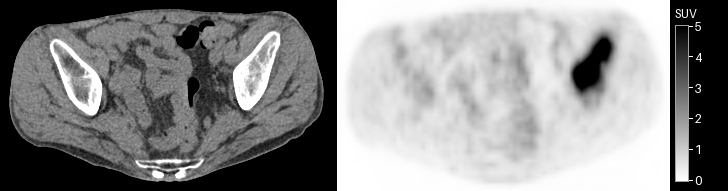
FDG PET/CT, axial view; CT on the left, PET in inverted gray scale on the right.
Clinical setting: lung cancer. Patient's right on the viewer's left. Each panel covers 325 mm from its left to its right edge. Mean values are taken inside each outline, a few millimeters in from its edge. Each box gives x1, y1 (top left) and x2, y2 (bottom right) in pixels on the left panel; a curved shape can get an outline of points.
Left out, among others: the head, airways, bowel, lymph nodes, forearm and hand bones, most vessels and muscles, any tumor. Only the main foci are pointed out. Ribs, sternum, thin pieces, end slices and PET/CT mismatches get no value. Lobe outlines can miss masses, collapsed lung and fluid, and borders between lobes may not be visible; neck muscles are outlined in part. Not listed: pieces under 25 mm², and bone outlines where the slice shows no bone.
Pelvis.
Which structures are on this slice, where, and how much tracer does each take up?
[{"structure": "left iliac artery", "location": "x1=217 y1=41 x2=223 y2=48"}, {"structure": "left iliac vein", "location": "x1=209 y1=47 x2=222 y2=63"}, {"structure": "right iliac vein", "location": "x1=109 y1=50 x2=117 y2=60"}, {"structure": "left gluteus maximus", "location": "outline 306,101 311,104 310,114 296,125 227,158 220,165 209,165 209,159 218,150 247,130", "uptake": "mean SUV 0.5"}, {"structure": "right gluteus maximus", "location": "outline 20,110 105,139 122,150 133,161 133,166 120,165 96,152 63,141 38,137 21,125", "uptake": "mean SUV 0.5"}, {"structure": "left gluteus medius", "location": "outline 294,35 302,36 310,49 313,62 310,97 299,105 257,118 264,107 287,91 297,74 298,58 292,51", "uptake": "mean SUV 0.6"}, {"structure": "right gluteus medius", "location": "x1=13 y1=49 x2=54 y2=115", "uptake": "mean SUV 0.6"}, {"structure": "left gluteus minimus", "location": "x1=263 y1=35 x2=293 y2=103", "uptake": "mean SUV 0.8"}, {"structure": "right gluteus minimus", "location": "outline 37,42 45,46 52,71 71,106 55,100 41,80 33,49", "uptake": "mean SUV 0.7"}, {"structure": "left iliopsoas muscle", "location": "x1=223 y1=16 x2=274 y2=61", "uptake": "mean SUV 0.9"}, {"structure": "right iliopsoas muscle", "location": "outline 52,29 68,30 92,49 102,50 106,56 103,71 90,68 71,46 52,35", "uptake": "mean SUV 0.7"}, {"structure": "left iliac bone", "location": "x1=233 y1=31 x2=280 y2=110", "uptake": "mean SUV 1.9 outside the focus"}, {"structure": "right iliac bone", "location": "x1=50 y1=38 x2=101 y2=114", "uptake": "mean SUV 1.4"}, {"structure": "sacrum", "location": "x1=136 y1=158 x2=203 y2=177", "uptake": "mean SUV 0.6"}]
A focus of increased uptake lies in the left iliac bone, at x1=236 y1=37 x2=274 y2=91; peak above the display maximum of SUV 5.